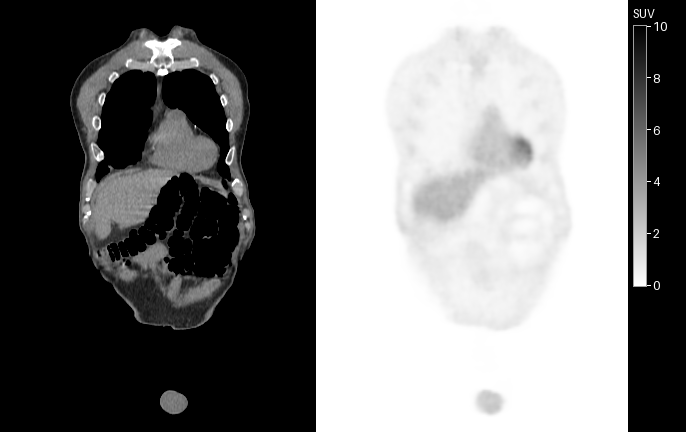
PET/CT with FDG, coronal view; left: CT; right: PET, darker meaning more uptake.
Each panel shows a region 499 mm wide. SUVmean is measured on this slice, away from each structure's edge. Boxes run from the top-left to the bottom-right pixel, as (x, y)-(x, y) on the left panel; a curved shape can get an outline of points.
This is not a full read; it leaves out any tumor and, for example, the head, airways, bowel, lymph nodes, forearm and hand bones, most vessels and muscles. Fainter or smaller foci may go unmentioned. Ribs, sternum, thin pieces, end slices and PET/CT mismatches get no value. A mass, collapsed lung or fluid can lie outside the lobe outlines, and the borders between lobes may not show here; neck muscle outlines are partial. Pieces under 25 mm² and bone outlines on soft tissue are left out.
The plane lies in the front part of the trunk.
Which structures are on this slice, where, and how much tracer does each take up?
| Structure | Location | Uptake |
|---|---|---|
| liver | (94, 169)-(174, 238) | SUVmean 2.4 |
| right middle lobe | (96, 123)-(149, 180) | SUVmean 0.4 |
| left upper lobe | (162, 68)-(229, 178) | SUVmean 0.5 |
| right upper lobe | (97, 70)-(156, 141) | SUVmean 0.4 |
| myocardium | (192, 135)-(217, 168) | peak SUV 5.3 in this picture |
| left ventricle | (202, 146)-(211, 161) | - |
| right ventricle | (152, 114)-(199, 171) | SUVmean 2.1 |
| pulmonary artery | (171, 111)-(179, 113) | - |
| sternum | (144, 39)-(179, 75) | - |
| right ribs | (109, 74)-(117, 82) and (99, 93)-(104, 104) and (92, 118)-(100, 129) and (91, 144)-(96, 159) | - |
| left ribs | (210, 76)-(217, 83) and (220, 97)-(225, 106) and (226, 119)-(231, 131) and (225, 148)-(233, 164) | - |